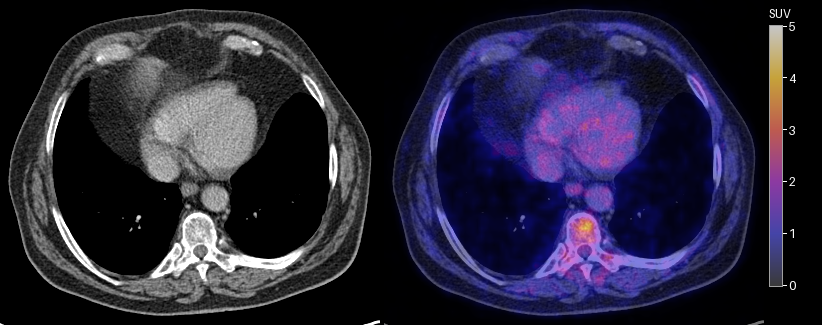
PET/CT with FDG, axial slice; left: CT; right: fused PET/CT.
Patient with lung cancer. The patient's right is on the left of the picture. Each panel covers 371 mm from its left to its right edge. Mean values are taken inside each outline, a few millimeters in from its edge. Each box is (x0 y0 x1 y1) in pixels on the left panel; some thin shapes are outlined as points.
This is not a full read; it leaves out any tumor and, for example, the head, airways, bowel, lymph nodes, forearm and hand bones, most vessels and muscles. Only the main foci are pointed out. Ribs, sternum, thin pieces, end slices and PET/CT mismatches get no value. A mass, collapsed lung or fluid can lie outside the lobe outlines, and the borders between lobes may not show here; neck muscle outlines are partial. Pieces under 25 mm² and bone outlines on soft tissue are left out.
Thoracic level.
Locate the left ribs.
At (301 74 323 105) and (329 143 336 184) and (230 248 302 268).
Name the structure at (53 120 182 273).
Right lower lobe, SUVmean 0.4.
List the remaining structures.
Right ventricle: (157 82 236 139); SUVmean 1.3
Right middle lobe: (55 80 86 141)
Left lower lobe: (226 94 328 256); SUVmean 0.4
Myocardium: (190 95 257 171); SUVmean 1.5
Aorta: (201 185 228 211); SUVmean 1.4
Right deep back muscles: (150 269 199 293); SUVmean 1.1
Left deep back muscles: (207 266 260 288); SUVmean 1.2
Left ventricle: (201 114 243 162); SUVmean 1.7
Inferior vena cava: (147 160 179 181)
Right ribs: outline 64,92 66,92 65,102 55,125 52,145 47,150 47,134 53,111 and outline 52,208 59,212 86,261 117,284 90,270 78,259 56,224 and outline 176,244 180,245 181,253 170,270 163,275 150,278 150,274 164,261
Vertebrae (parts of two levels): (173 212 234 275) and (197 265 206 278); SUVmean 2.4
Right atrium: (140 122 179 170); SUVmean 1.5